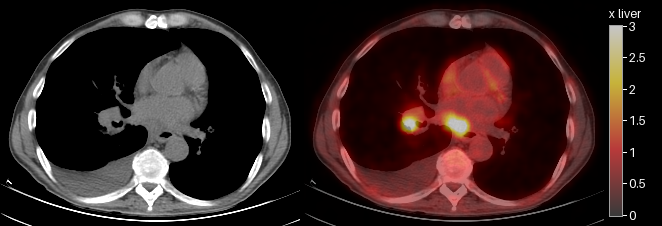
FDG PET/CT, transverse slice; left: CT; right: fused PET/CT.
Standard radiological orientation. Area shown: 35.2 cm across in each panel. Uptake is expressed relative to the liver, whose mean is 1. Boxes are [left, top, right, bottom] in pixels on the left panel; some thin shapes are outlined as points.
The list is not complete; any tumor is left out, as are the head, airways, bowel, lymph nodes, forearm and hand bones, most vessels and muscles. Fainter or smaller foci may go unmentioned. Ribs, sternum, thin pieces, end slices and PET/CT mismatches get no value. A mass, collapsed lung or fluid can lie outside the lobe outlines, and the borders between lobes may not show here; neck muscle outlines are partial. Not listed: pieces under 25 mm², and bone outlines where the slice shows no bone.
The slice passes through the chest.
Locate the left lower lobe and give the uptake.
At [170, 111, 262, 199]; mean uptake 0.2 times the liver's.
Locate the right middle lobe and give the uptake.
At [43, 31, 158, 111]; mean uptake 0.2 times the liver's.
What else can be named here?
Left deep back muscles: [155, 196, 185, 211]; mean uptake 0.5 times the liver's
Right ventricle: [176, 52, 205, 83]; mean uptake 0.8 times the liver's
Left atrium: [140, 95, 192, 128]; mean uptake 1.1 times the liver's
Aorta: [152, 67, 176, 93] and [165, 136, 188, 161]; mean uptake 0.8 times the liver's
Right deep back muscles: [117, 195, 145, 211]; mean uptake 0.6 times the liver's
Right lower lobe: [36, 93, 146, 170]; mean uptake 0.3 times the liver's
Left upper lobe: [171, 29, 265, 119]; mean uptake 0.2 times the liver's
Sternum: [145, 15, 165, 28]
Right atrium: [136, 61, 152, 89]; mean uptake 1.3 times the liver's
Right ribs: [52, 42, 70, 58] and [33, 79, 43, 97] and [29, 110, 35, 130] and [37, 148, 54, 180] and outline 133,179 135,181 134,186 116,198 103,202 85,201 86,199 103,197 125,189 131,184
Left ribs: [243, 49, 258, 70] and [262, 85, 271, 102] and [262, 119, 269, 140] and [243, 155, 261, 188] and outline 165,180 180,195 209,202 210,204 200,205 185,201 164,188 163,182
Vertebrae (parts of two levels): [133, 149, 165, 169] and [136, 170, 147, 181] and [150, 173, 163, 182] and [136, 185, 147, 193] and [150, 186, 161, 194] and [137, 191, 161, 205]
Right upper lobe: [99, 28, 179, 53]
A focus of increased uptake lies in the chest, right of the midline, next to the right lower lobe, at [96, 113, 116, 132]; peak above 3 times the liver's mean, the top of the scale.